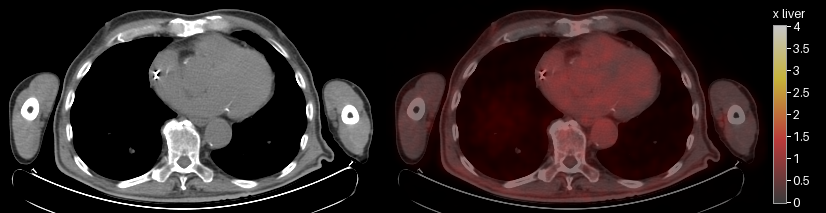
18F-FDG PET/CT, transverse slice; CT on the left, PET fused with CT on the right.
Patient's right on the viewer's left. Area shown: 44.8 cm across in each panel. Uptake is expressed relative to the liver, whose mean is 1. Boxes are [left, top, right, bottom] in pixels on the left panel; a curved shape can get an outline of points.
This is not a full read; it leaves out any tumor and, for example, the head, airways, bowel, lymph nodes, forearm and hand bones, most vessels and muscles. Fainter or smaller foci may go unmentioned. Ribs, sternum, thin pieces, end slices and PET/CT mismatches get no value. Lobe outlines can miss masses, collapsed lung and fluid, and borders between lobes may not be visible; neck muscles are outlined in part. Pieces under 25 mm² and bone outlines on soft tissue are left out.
Thoracic level.
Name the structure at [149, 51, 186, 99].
Right atrium, mean uptake 0.7 times the liver's.
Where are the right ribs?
At [107, 35, 121, 44] and [77, 63, 90, 78] and [65, 92, 73, 109] and [67, 125, 72, 140] and outline 163,155 166,161 158,168 153,178 128,186 119,186 122,182 140,177 151,171 and [74, 157, 90, 175].
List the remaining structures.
Right ventricle: [190, 35, 242, 64]; mean uptake 0.7 times the liver's
Left lower lobe: [211, 87, 306, 179]; mean uptake 0.3 times the liver's
Left ribs: [271, 41, 287, 57] and [295, 73, 304, 88] and [306, 104, 312, 119] and [300, 135, 307, 149] and [279, 162, 295, 177] and [232, 180, 256, 187]
Myocardium: outline 243,49 257,51 267,59 273,73 273,85 269,98 261,108 244,117 232,117 225,110 245,109 261,97 266,86 264,68 252,55 241,56 218,72 207,69 206,65
Right middle lobe: [82, 37, 169, 88]; mean uptake 0.2 times the liver's
Left upper lobe: outline 241,31 256,35 282,55 292,69 297,88 275,94 276,71 273,64 264,52 235,35 235,32; mean uptake 0.2 times the liver's
Right humerus: [21, 98, 38, 119]; mean uptake 0.2 times the liver's
Left ventricle: [198, 56, 265, 109]; mean uptake 0.7 times the liver's
Left atrium: [180, 90, 223, 114]; mean uptake 0.8 times the liver's
Aorta: [205, 119, 232, 149]; mean uptake 0.8 times the liver's
Sternum: [175, 19, 202, 36]
Vertebrae (parts of two levels): [156, 126, 212, 181] and [180, 177, 186, 188]; mean uptake 0.6 times the liver's
Left deep back muscles: [187, 177, 229, 192]; mean uptake 0.3 times the liver's
Right lower lobe: [70, 78, 175, 180]; mean uptake 0.4 times the liver's
Left humerus: [342, 105, 358, 123]; mean uptake 0.2 times the liver's
Right deep back muscles: [144, 177, 178, 191]; mean uptake 0.3 times the liver's